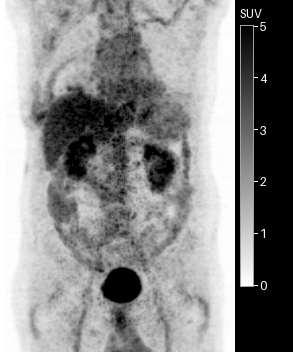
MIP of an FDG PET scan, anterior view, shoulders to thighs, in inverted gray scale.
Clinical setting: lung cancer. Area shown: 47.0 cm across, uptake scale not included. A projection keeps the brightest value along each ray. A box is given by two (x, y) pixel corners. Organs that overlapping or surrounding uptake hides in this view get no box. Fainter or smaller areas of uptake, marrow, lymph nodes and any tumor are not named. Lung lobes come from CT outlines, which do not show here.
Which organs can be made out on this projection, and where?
| Structure | Location | Uptake |
|---|---|---|
| heart | (92, 60)-(168, 107) | peak SUV 4.8 in this picture |
| liver | (41, 91)-(144, 173) | projected value about SUV 4.2 |
| spleen | (135, 99)-(193, 146) | projected value about SUV 2.8 |
| right kidney | (60, 133)-(99, 188) | peak over SUV 5, where the scale ends |
| left kidney | (140, 140)-(178, 197) | peak over SUV 5, where the scale ends |
| urinary bladder | (100, 267)-(141, 305) | peak over SUV 5, where the scale ends |